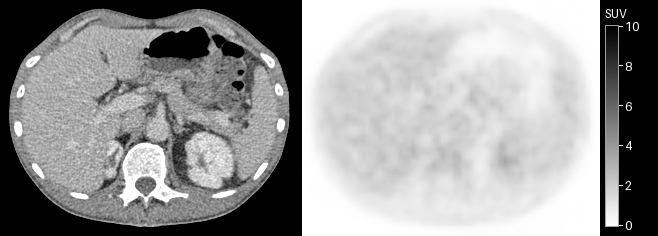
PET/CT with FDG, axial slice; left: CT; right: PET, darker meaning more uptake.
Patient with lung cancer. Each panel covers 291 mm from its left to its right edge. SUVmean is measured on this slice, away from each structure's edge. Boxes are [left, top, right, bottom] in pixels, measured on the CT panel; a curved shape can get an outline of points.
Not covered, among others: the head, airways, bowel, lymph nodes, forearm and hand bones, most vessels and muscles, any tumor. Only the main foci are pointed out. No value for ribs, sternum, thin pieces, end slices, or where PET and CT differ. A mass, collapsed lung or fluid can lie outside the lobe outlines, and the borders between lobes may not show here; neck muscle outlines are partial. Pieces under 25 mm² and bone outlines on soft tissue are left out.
The slice passes through the abdomen.
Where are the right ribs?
At [28, 56, 39, 66] and [17, 85, 23, 96] and [15, 122, 20, 135] and [32, 164, 42, 176] and [71, 193, 87, 198].
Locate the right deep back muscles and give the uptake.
At [89, 199, 142, 221]; SUVmean 0.8.
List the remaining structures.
Left adrenal gland: [174, 124, 187, 133]
Portal and splenic vein: [95, 93, 147, 123] and [214, 111, 227, 123] and [188, 116, 207, 123]; SUVmean 1.8
Left kidney: [185, 131, 233, 187]; SUVmean 2.1
Spleen: [232, 67, 276, 178]; SUVmean 1.7
Stomach: [140, 27, 214, 103]; SUVmean 0.7
Inferior vena cava: [121, 110, 144, 130]; SUVmean 1.8
Pancreas: outline 157,76 176,80 189,100 213,113 217,122 228,122 233,127 233,135 203,123 208,121 204,115 187,118 177,115 169,106 167,93 149,89 151,80; SUVmean 1.8
Aorta: [146, 117, 168, 139]; SUVmean 1.9
Left ribs: [262, 53, 273, 66] and [275, 84, 282, 93] and [278, 119, 284, 130] and [254, 162, 267, 178] and [214, 191, 234, 196]
Vertebra: [118, 144, 187, 204]; SUVmean 2.1
Left deep back muscles: [151, 197, 216, 223]; SUVmean 0.8
Right kidney: [106, 140, 120, 155] and [106, 168, 114, 176]
Liver: [23, 25, 160, 190]; SUVmean 1.8